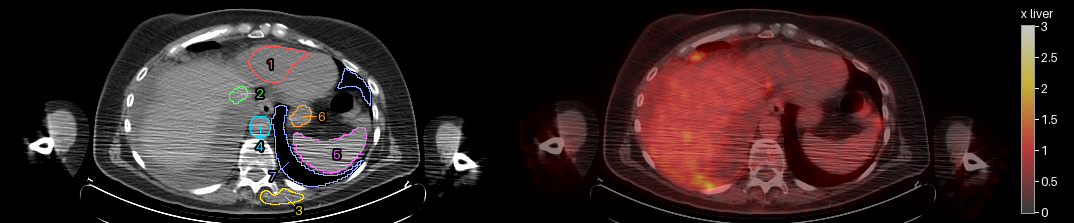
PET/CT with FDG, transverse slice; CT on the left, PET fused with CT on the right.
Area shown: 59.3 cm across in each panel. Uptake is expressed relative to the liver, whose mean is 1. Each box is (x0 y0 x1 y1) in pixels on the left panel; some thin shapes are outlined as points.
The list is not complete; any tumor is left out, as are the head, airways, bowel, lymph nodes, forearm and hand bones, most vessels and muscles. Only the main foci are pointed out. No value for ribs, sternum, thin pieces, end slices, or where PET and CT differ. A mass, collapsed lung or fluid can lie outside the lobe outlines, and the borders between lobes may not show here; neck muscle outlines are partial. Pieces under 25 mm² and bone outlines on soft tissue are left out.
Level of the lung bases and upper abdomen.
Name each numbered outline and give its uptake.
1: right ventricle, about 0.6 x liver
2: IVC
3: left paraspinal muscles, about 0.3 x liver
4: aorta, about 0.7 x liver
5: spleen, about 0.7 x liver
6: stomach with its contents
7: lower lobe of the left lung, about 0.3 x liver
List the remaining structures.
Liver: (137 61 249 168); here 1.1 times the whole liver's mean
Middle lobe of the right lung: (196 43 216 50)
Upper lobe of the left lung: (337 60 343 73)
Heart muscle: (282 54 337 101)
Left ventricle: (297 60 331 91); about 0.6 x liver
Right paraspinal muscles: (212 187 250 202); about 0.5 x liver
Left humerus: (453 152 475 169); about 0.2 x liver
Right humerus: (30 137 53 153); about 0.2 x liver
Sternum: (249 30 264 37)
Vertebra: (234 141 277 193); about 0.6 x liver
Right ribs: (137 68 146 80) and (127 94 132 106) and (125 119 129 131) and (132 151 143 167) and (191 185 219 193)
Left ribs: (343 60 357 71) and (368 80 378 94) and (372 105 377 118) and (374 128 379 143) and (349 163 365 179) and (286 180 305 190)